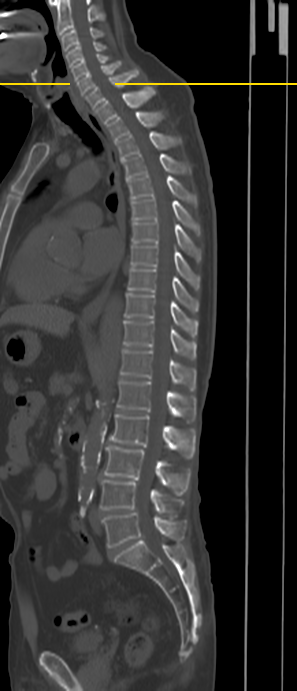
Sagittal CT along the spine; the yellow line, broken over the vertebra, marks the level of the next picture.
The line runs through the body of C6.
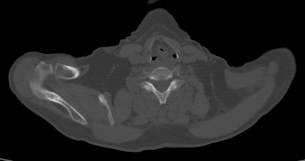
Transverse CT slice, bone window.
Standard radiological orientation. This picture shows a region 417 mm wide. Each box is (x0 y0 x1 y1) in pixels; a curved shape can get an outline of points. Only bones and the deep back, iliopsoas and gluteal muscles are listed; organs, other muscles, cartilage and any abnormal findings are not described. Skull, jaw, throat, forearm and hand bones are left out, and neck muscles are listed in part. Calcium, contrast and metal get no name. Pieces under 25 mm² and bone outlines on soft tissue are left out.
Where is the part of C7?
Outline 175,79 182,80 182,84 169,92 165,103 160,103 154,92 140,86 141,82 147,81 158,91 163,92.
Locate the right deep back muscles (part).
At (136 94 156 116).
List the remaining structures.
C6 vertebra: (139 66 180 79)
Left deep back muscles (part): (168 92 188 118)
Right clavicle: (54 64 80 79)
Right scapula: outline 40,63 50,65 53,69 43,86 58,94 73,107 85,119 86,124 74,120 63,105 33,92 30,81 35,68 and (99 94 113 123)